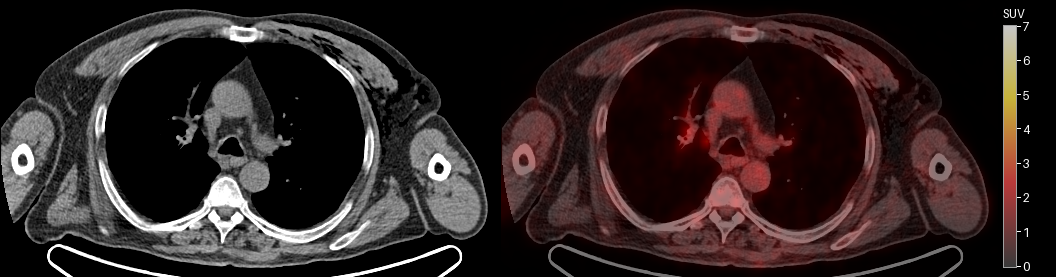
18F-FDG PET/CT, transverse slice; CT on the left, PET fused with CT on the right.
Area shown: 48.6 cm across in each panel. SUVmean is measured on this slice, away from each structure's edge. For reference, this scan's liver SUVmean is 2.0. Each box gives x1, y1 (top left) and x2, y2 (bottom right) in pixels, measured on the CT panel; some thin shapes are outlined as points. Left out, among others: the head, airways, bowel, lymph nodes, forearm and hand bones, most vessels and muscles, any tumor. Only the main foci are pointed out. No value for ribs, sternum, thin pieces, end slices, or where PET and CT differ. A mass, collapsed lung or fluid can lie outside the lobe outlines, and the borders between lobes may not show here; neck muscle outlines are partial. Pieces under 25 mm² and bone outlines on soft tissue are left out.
Chest.
Left lower lobe, x1=252 y1=161 x2=356 y2=227, SUVmean about 0.4, well below the liver. Right lower lobe x1=112 y1=167 x2=216 y2=221: SUVmean about 0.4, well below the liver. Left upper lobe x1=248 y1=44 x2=364 y2=174: SUVmean about 0.4, well below the liver. Right upper lobe x1=106 y1=39 x2=245 y2=181: SUVmean about 0.4, well below the liver. The aorta is at x1=212 y1=81 x2=251 y2=117 and x1=240 y1=161 x2=270 y2=192, SUVmean about 1.6, below the liver. Left deep back muscles x1=229 y1=228 x2=268 y2=249: SUVmean about 0.8. The right deep back muscles are at x1=178 y1=225 x2=217 y2=246, SUVmean about 0.7. The left humerus is at x1=428 y1=153 x2=450 y2=180, SUVmean about 0.4. The right humerus is at x1=12 y1=143 x2=33 y2=174, SUVmean about 0.9. Left scapula: x1=331 y1=224 x2=365 y2=249. The sternum is at x1=227 y1=26 x2=259 y2=41. Vertebrae (parts of two levels) x1=209 y1=178 x2=243 y2=206 and x1=209 y1=211 x2=219 y2=218 and x1=232 y1=213 x2=242 y2=220 and x1=209 y1=218 x2=242 y2=241 and x1=191 y1=222 x2=199 y2=227: SUVmean about 1.2. Right ribs: x1=120 y1=44 x2=156 y2=74 and x1=95 y1=107 x2=105 y2=137 and outline 100,164 120,200 147,224 182,219 199,211 205,200 209,211 182,229 147,231 127,220 115,206 104,187. The left ribs are at x1=326 y1=56 x2=354 y2=86 and x1=363 y1=130 x2=373 y2=172 and outline 245,202 257,217 292,233 307,232 327,224 349,204 350,207 344,217 319,237 292,241 259,228 242,213.